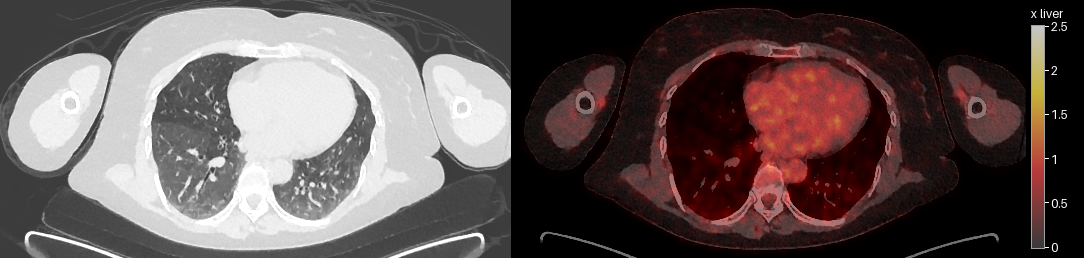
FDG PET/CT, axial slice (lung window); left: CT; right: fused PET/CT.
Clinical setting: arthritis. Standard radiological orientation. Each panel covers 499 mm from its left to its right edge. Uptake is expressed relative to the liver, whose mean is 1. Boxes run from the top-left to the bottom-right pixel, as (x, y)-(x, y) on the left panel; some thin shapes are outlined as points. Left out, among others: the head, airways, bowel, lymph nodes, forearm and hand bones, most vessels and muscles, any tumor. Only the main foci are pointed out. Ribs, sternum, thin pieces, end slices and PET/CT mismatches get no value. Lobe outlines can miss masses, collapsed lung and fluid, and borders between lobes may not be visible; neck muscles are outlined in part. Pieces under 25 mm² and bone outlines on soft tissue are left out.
Thoracic level.
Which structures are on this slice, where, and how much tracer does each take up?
The left lower lobe is at (274, 154)-(362, 219). Right lower lobe at (151, 123)-(245, 219). Right middle lobe: (151, 52)-(256, 133). Left upper lobe (323, 80)-(376, 162): mean uptake 0.2 times the liver's. Myocardium outline (328, 76) (341, 78) (350, 87) (352, 112) (343, 131) (330, 143) (313, 151) (302, 151) (299, 144) (322, 138) (336, 125) (344, 111) (344, 92) (335, 83) (327, 83) (301, 105) (283, 111) (279, 117) (277, 110) (305, 87): mean uptake 0.5 times the liver's. Left atrium (248, 122)-(298, 152): mean uptake 0.8 times the liver's. Right atrium (230, 79)-(275, 129): mean uptake 0.9 times the liver's. Left ventricle (279, 84)-(344, 143): mean uptake 0.8 times the liver's. Right ventricle, (259, 62)-(329, 111), mean uptake 0.8 times the liver's. The aorta is at (269, 158)-(293, 182), mean uptake 0.8 times the liver's. The left deep back muscles are at (257, 213)-(292, 231), mean uptake 0.2 times the liver's. Right deep back muscles, (222, 213)-(249, 232), mean uptake 0.3 times the liver's. The left humerus is at (453, 97)-(471, 117), mean uptake 0.1 times the liver's. Right humerus (60, 91)-(79, 113): mean uptake 0.1 times the liver's. Sternum: (251, 46)-(287, 57). Vertebrae (parts of two levels) (238, 164)-(268, 208) and (241, 209)-(267, 222): mean uptake 0.8 times the liver's. Right ribs: (177, 55)-(198, 71) and (153, 86)-(161, 98) and (145, 112)-(152, 126) and (145, 136)-(150, 157) and (154, 175)-(169, 211) and outline (235, 192) (239, 195) (239, 201) (225, 218) (210, 225) (196, 223) (196, 221) (211, 218) (221, 212) (231, 202). The left ribs are at (340, 66)-(350, 75) and (365, 90)-(375, 103) and (376, 112)-(381, 125) and (370, 136)-(375, 154) and (354, 164)-(366, 195) and outline (270, 192) (276, 203) (290, 215) (305, 221) (330, 218) (329, 222) (322, 225) (300, 225) (290, 222) (268, 202) (267, 197).